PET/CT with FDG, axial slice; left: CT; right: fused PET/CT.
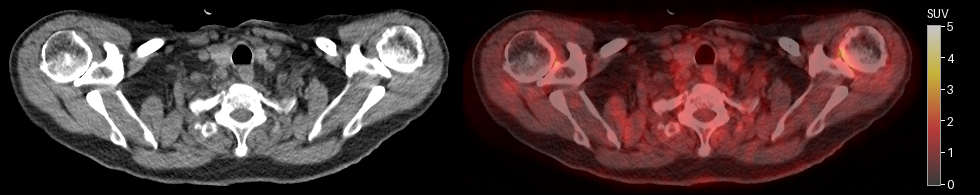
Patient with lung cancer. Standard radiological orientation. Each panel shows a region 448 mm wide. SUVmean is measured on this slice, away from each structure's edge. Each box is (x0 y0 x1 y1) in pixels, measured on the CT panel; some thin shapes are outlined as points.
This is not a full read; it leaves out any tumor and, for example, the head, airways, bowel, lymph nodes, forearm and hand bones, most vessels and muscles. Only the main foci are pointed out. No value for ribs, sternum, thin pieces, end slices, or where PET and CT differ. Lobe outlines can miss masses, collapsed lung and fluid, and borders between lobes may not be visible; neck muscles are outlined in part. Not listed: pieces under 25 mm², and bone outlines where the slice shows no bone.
Level of the thoracic inlet.
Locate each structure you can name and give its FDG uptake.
[{"structure": "left thyroid lobe", "location": "(254 47 266 62)"}, {"structure": "right thyroid lobe", "location": "(211 47 230 66)", "uptake": "SUVmean 1.2"}, {"structure": "left deep back muscles", "location": "(248 127 278 152)", "uptake": "SUVmean 1.2"}, {"structure": "right deep back muscles", "location": "(202 128 233 152)", "uptake": "SUVmean 1.1"}, {"structure": "left clavicle", "location": "(317 38 338 56)"}, {"structure": "right clavicle", "location": "(135 39 162 58)"}, {"structure": "left humerus", "location": "(377 26 423 72)", "uptake": "SUVmean 0.8"}, {"structure": "right humerus", "location": "(41 32 91 82)", "uptake": "SUVmean 0.6"}, {"structure": "left scapula", "location": "(345 45 391 77) and outline 375,85 383,86 384,94 364,113 359,128 346,135 344,131 347,125", "uptake": "SUVmean 1.0"}, {"structure": "right scapula", "location": "(74 43 153 145)", "uptake": "SUVmean 0.9"}, {"structure": "vertebrae (parts of three levels)", "location": "(230 85 257 93) and (214 91 266 155) and (202 122 215 135)", "uptake": "SUVmean 1.3"}, {"structure": "right rib", "location": "(191 92 223 112)"}, {"structure": "left rib", "location": "(259 94 293 112)"}]